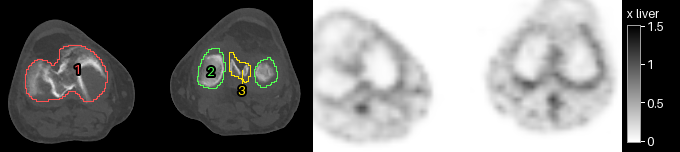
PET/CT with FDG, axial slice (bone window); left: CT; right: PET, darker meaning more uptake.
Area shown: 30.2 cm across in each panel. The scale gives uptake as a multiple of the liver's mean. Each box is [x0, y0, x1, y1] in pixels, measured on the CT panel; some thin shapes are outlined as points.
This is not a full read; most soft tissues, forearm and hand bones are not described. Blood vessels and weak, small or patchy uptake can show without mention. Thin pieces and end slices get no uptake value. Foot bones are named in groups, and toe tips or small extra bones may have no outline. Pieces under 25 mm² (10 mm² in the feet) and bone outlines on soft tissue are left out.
At or near the knees.
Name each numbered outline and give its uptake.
1: right tibia, about 0.2 x liver
2: left femur
3: left tibia
There is a focus of increased uptake at the edge of the left femur (up to 1.0 x liver), at [208, 81, 222, 87]. There is a focus of increased uptake in the right knee region, next to the right tibia (up to 1.0 x liver), at [44, 105, 53, 112]. Blood vessels and other physiologic uptake can look like this, as can disease.